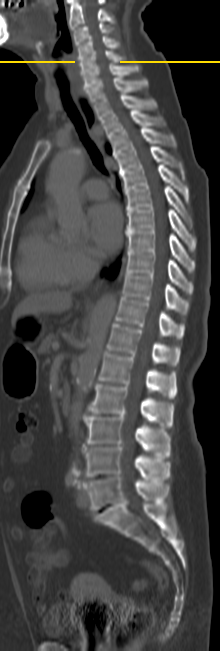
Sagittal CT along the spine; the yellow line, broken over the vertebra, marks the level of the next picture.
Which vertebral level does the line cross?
The line runs through the body of C5.
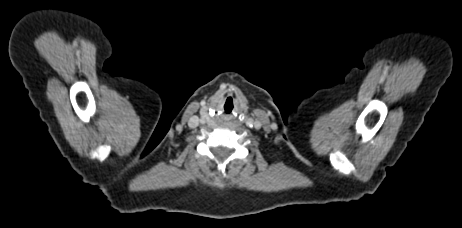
CT, axial slice, soft-tissue window.
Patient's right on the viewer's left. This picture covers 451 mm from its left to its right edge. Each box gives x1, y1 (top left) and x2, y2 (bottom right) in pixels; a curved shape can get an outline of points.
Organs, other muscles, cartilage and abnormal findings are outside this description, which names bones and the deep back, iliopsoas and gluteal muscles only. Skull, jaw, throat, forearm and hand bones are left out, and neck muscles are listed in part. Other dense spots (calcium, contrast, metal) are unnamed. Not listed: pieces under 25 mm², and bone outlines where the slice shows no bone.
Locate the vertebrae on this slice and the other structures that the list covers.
C5 vertebra: outline 201,130 207,133 214,130 234,131 238,136 245,131 246,135 236,142 245,148 246,155 229,159 223,168 224,175 218,169 218,163 225,162 237,148 207,144 208,135 198,138 and x1=197 y1=145 x2=213 y2=156. Left humerus at x1=355 y1=100 x2=386 y2=143. Right humerus: x1=70 y1=81 x2=94 y2=122. The left scapula is at x1=331 y1=152 x2=353 y2=173. Right scapula at x1=91 y1=146 x2=109 y2=160. The left deep back muscles (part) are at x1=227 y1=162 x2=246 y2=181. The right deep back muscles (part) are at x1=190 y1=160 x2=209 y2=176.